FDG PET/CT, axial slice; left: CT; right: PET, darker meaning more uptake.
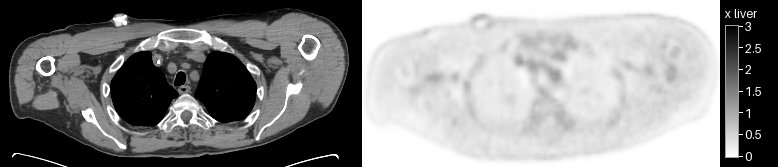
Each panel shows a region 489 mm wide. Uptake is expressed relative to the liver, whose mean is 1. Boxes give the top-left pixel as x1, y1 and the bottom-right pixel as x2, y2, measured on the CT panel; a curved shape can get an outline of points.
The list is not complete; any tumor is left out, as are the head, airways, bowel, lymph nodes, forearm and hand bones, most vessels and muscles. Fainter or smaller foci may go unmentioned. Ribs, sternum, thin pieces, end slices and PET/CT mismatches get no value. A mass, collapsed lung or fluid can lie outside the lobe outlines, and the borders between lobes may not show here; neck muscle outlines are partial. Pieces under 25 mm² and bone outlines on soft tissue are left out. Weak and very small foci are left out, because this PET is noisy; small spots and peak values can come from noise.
The slice passes through the chest.
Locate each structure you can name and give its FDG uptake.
Left upper lobe x1=194 y1=52 x2=255 y2=121: mean uptake 0.3 times the liver's. Right upper lobe x1=111 y1=52 x2=177 y2=126: mean uptake 0.3 times the liver's. The left deep back muscles are at x1=190 y1=126 x2=210 y2=140, mean uptake 0.5 times the liver's. Right deep back muscles, x1=161 y1=127 x2=184 y2=141, mean uptake 0.5 times the liver's. The right clavicle is at x1=164 y1=40 x2=167 y2=45. Left humerus, x1=298 y1=34 x2=320 y2=60, mean uptake 0.5 times the liver's. The right humerus is at x1=36 y1=56 x2=54 y2=75, mean uptake 0.3 times the liver's. Left scapula: outline 298,82 301,84 298,92 288,97 281,114 271,124 266,126 256,139 260,130 282,110 288,85. Right scapula outline 87,108 91,109 100,127 107,134 112,133 115,139 125,146 124,148 120,147 112,138 107,137 95,124 89,122 84,117 82,111: mean uptake 0.5 times the liver's. Sternum at x1=160 y1=29 x2=204 y2=42. The vertebrae (parts of two levels) are at x1=173 y1=94 x2=197 y2=108 and x1=164 y1=110 x2=182 y2=131 and x1=190 y1=110 x2=208 y2=128, mean uptake 0.7 times the liver's. The right ribs are at x1=134 y1=41 x2=146 y2=51 and x1=110 y1=55 x2=123 y2=72 and x1=103 y1=84 x2=109 y2=96 and x1=107 y1=106 x2=126 y2=130 and x1=158 y1=108 x2=173 y2=128. Left ribs at x1=215 y1=38 x2=233 y2=52 and x1=247 y1=64 x2=259 y2=74 and x1=257 y1=87 x2=262 y2=99 and x1=198 y1=107 x2=215 y2=125 and x1=245 y1=110 x2=258 y2=127.